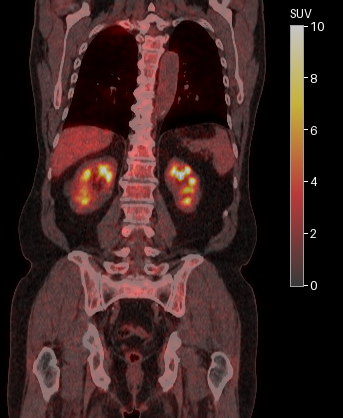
FDG PET/CT, coronal slice; fused image.
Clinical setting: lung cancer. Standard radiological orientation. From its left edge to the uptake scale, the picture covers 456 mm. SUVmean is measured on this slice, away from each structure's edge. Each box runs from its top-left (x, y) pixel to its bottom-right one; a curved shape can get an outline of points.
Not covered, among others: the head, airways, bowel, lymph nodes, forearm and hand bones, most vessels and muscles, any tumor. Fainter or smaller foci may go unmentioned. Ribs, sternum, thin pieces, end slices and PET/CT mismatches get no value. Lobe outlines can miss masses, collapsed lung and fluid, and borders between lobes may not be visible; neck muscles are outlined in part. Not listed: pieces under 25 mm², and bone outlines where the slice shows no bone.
The plane lies in the back part of the trunk.
Structures:
- Left kidney: (164, 156) to (201, 213); SUVmean about 3.5
- Right kidney: (70, 156) to (116, 213); SUVmean about 3.5
- Liver: (52, 127) to (112, 175); SUVmean about 2.7
- Left lower lobe: (161, 39) to (227, 132); SUVmean about 0.5
- Right lower lobe: (64, 52) to (136, 136); SUVmean about 0.6
- Left upper lobe: (170, 21) to (220, 66); SUVmean about 0.4
- Right upper lobe: (80, 28) to (136, 68); SUVmean about 0.5
- Spleen: (188, 127) to (233, 173); SUVmean about 1.7
- Aorta: (152, 51) to (178, 121); SUVmean about 1.5
- Left deep back muscles: (154, 0) to (171, 16); SUVmean about 1.1
- Right deep back muscles: (127, 0) to (145, 20); SUVmean about 1.1
- Left gluteus medius: (188, 262) to (236, 350); SUVmean about 0.9
- Right gluteus medius: (30, 257) to (78, 351); SUVmean about 0.9
- Right gluteus minimus: (63, 334) to (75, 346)
- Left psoas: (156, 193) to (174, 243); SUVmean about 1.0
- Right psoas: (99, 195) to (118, 246); SUVmean about 0.9
- Left ilium: outline (190, 253) (197, 253) (203, 260) (187, 277) (184, 312) (181, 316) (175, 316) (167, 310) (173, 293) (174, 276) (182, 267) (185, 261) (184, 257); SUVmean about 1.8
- Left hip bone: (158, 332) to (180, 391); SUVmean about 1.2
- Right ilium: (68, 249) to (102, 316); SUVmean about 1.5
- Right hip bone: (82, 322) to (109, 389); SUVmean about 1.1
- Sacrum: (99, 274) to (173, 308); SUVmean about 1.6
- Left femur: (207, 351) to (232, 402); SUVmean about 0.5
- Right femur: (33, 347) to (59, 400); SUVmean about 0.6
- Left scapula: outline (209, 0) (216, 0) (220, 4) (223, 0) (228, 0) (228, 6) (231, 13) (230, 21) (233, 32) (233, 40) (235, 43) (236, 55) (237, 56) (238, 74) (242, 84) (242, 100) (241, 102) (237, 102) (237, 94) (239, 91) (239, 88) (235, 78) (236, 58) (233, 46) (233, 39) (231, 35) (231, 28) (229, 27) (228, 22) (223, 18) (222, 15) (219, 14) (216, 10) (214, 10) (212, 8) (209, 3); SUVmean about 1.2
- Right scapula: outline (83, 0) (87, 4) (88, 12) (75, 21) (67, 32) (60, 73) (60, 100) (58, 108) (55, 108) (54, 88) (59, 74) (67, 29) (66, 17) (71, 7) (74, 11) (80, 9); SUVmean about 1.4
- Vertebrae (parts of 17 levels): (148, 4) to (154, 10) and (142, 13) to (163, 23) and (134, 21) to (149, 33) and (157, 21) to (168, 29) and (142, 36) to (163, 51) and (138, 51) to (160, 66) and (138, 64) to (156, 80) and (134, 79) to (153, 93) and (131, 94) to (151, 108) and (131, 109) to (150, 125) and (129, 122) to (153, 141) and (129, 141) to (153, 158) and (124, 159) to (157, 181) and (119, 180) to (154, 201) and (121, 204) to (152, 222) and (122, 225) to (153, 237) and (117, 247) to (128, 256) and (145, 247) to (158, 256) and (143, 261) to (167, 275) and (103, 262) to (128, 273) and (128, 274) to (142, 278); SUVmean about 2.4
- Right ribs: (120, 21) to (131, 27) and (88, 26) to (102, 36) and (136, 34) to (142, 42) and (79, 43) to (86, 53) and (73, 60) to (79, 68) and (70, 73) to (76, 83) and (68, 88) to (72, 98) and (62, 109) to (67, 119) and (52, 135) to (57, 147) and (48, 167) to (50, 179)
- Left ribs: (171, 19) to (180, 25) and (200, 21) to (213, 31) and (164, 34) to (167, 42) and (216, 39) to (222, 50) and (221, 58) to (225, 68) and (223, 77) to (227, 87) and (225, 96) to (229, 106) and (226, 114) to (230, 128) and (233, 144) to (236, 156) and (234, 176) to (236, 186) and (223, 210) to (226, 215)
Increased uptake in or close to the left kidney lies at (169, 163) to (190, 181), (181, 176) to (196, 194) and (181, 197) to (191, 205); highest among them: peak over SUV 10, where the scale ends. Increased uptake in or close to the right kidney lies at (75, 169) to (92, 205) and (96, 163) to (112, 185); highest among them: peak over SUV 10, where the scale ends.